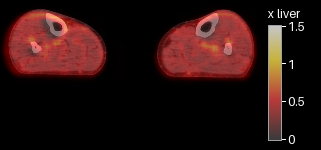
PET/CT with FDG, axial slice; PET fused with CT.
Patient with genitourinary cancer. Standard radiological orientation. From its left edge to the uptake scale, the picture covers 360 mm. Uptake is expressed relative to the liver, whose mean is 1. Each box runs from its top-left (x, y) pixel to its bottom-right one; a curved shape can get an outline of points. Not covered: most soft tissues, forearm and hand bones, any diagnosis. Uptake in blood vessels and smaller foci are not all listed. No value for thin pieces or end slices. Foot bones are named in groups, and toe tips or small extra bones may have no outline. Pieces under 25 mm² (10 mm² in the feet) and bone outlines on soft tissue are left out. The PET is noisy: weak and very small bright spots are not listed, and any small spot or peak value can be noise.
Lower legs.
| Structure | Location | Uptake |
|---|---|---|
| left fibula | (224, 43) to (231, 54) | - |
| right fibula | (31, 41) to (40, 52) | - |
| left tibia | (196, 13) to (218, 37) | mean uptake 0.2 times the liver's |
| right tibia | (45, 13) to (67, 36) | mean uptake 0.3 times the liver's |